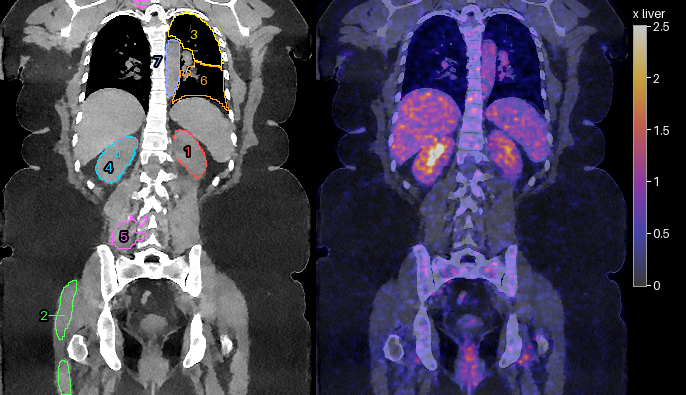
[18F]FDG PET/CT, coronal reformat; CT on the left, PET fused with CT on the right.
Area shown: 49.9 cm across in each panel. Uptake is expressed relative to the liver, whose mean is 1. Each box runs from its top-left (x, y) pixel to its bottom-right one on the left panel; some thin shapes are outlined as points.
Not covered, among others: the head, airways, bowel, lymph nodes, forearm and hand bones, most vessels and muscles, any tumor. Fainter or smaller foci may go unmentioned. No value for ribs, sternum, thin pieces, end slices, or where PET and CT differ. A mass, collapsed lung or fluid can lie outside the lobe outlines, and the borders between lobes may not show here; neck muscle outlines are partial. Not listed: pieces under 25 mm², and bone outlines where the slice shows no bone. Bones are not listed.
The plane lies in the back part of the trunk.
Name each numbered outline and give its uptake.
1: left kidney, mean uptake 1.2 times the liver's
2: right gluteus maximus, mean uptake 0.2 times the liver's
3: left upper lobe, mean uptake 0.3 times the liver's
4: right kidney, mean uptake 1.7 times the liver's
5: right deep back muscles, mean uptake 0.1 times the liver's
6: left lower lobe, mean uptake 0.3 times the liver's
7: aorta, mean uptake 0.8 times the liver's
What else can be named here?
Liver: (77, 87) to (142, 163); mean uptake on this slice 1.0 times the whole liver's mean
Right lower lobe: (85, 46) to (150, 110); mean uptake 0.3 times the liver's
Right upper lobe: (90, 14) to (146, 65); mean uptake 0.3 times the liver's
Spleen: (170, 96) to (231, 160); mean uptake 0.8 times the liver's
Left deep back muscles: (158, 191) to (198, 250) and (161, 0) to (172, 6); mean uptake 0.2 times the liver's
Left gluteus maximus: (219, 274) to (246, 394); mean uptake 0.2 times the liver's
Left gluteus medius: (200, 252) to (215, 294) and outline (210, 302) (220, 306) (221, 314) (228, 324) (229, 330) (224, 330) (222, 328) (219, 323) (218, 315) (215, 311) (212, 311) (209, 308); mean uptake 0.2 times the liver's
Right gluteus medius: (68, 252) to (99, 334); mean uptake 0.2 times the liver's
Right psoas: (129, 180) to (135, 189)
On PET there is increased uptake at (191, 147) to (193, 151), in or next to the left kidney (peak uptake 2.2 times the liver's mean). Increased uptake in or close to the right kidney lies at (110, 144) to (128, 165); peak above 2.5 times the liver's mean, the top of the scale.